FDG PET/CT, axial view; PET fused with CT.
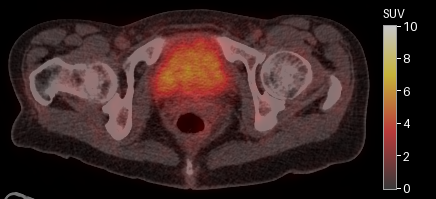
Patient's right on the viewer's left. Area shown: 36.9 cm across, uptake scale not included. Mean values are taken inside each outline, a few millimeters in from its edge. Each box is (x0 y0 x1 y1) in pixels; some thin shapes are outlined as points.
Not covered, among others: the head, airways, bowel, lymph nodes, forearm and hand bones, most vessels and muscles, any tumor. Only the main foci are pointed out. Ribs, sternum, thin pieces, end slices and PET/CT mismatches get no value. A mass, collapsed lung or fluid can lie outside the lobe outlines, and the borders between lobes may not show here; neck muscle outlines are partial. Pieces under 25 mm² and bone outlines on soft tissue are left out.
The slice passes through the pelvis.
[{"structure": "urinary bladder", "location": "(145 34 235 97)", "uptake": "peak SUV 6.0 in this picture"}, {"structure": "left femoral artery", "location": "(255 30 260 37)"}, {"structure": "right femoral artery", "location": "(115 36 123 46)"}, {"structure": "left femoral vein", "location": "(246 33 256 43)"}, {"structure": "right femoral vein", "location": "(120 41 128 47)"}, {"structure": "left gluteus maximus", "location": "outline 325,111 339,114 336,126 327,135 254,160 219,167 212,166 209,161 218,148 265,138", "uptake": "SUVmean about 0.5"}, {"structure": "right gluteus maximus", "location": "outline 41,108 76,114 93,125 104,138 117,144 162,145 173,153 173,161 165,164 120,157 67,133 49,130 38,118", "uptake": "SUVmean about 0.5"}, {"structure": "left iliopsoas", "location": "(266 25 299 49)", "uptake": "SUVmean about 0.6"}, {"structure": "right iliopsoas", "location": "(81 34 110 55)", "uptake": "SUVmean about 0.5"}, {"structure": "left acetabulum, superior pubic ramus and ischium", "location": "outline 211,36 224,36 265,54 264,60 254,68 254,83 261,93 267,90 284,99 284,109 276,114 276,123 270,129 258,130 255,127 254,98 245,65 225,58", "uptake": "SUVmean about 1.1"}, {"structure": "right acetabulum, superior pubic ramus and ischium", "location": "outline 158,36 168,39 170,44 154,63 140,61 134,67 130,130 117,140 106,129 109,114 104,112 104,105 115,96 122,98 128,90 124,61", "uptake": "SUVmean about 1.1"}, {"structure": "coccyx or lowest sacrum", "location": "(186 162 191 174)"}, {"structure": "left femur", "location": "(260 50 312 100) and (323 76 340 108)", "uptake": "SUVmean about 0.7"}, {"structure": "right femur", "location": "(30 58 118 105)", "uptake": "SUVmean about 0.7"}]
On PET there is increased uptake at (158 42 224 91), in or next to the urinary bladder (peak SUV 6.0 in this picture).